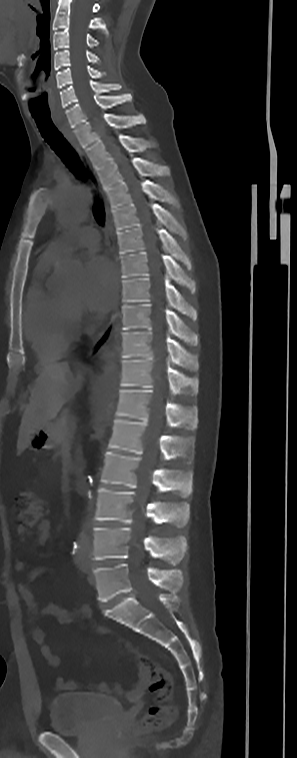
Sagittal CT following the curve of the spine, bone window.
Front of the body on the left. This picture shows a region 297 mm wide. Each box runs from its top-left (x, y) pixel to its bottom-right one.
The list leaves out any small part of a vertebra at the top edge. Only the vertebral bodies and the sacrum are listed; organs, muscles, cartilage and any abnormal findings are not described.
The C2 vertebra is at (53, 0) to (71, 27) (cut by the top edge). C3 at (53, 30) to (69, 45). The C4 vertebra is at (54, 50) to (69, 63). The C5 vertebra is at (57, 68) to (71, 82). C6 at (62, 86) to (75, 101). C7: (67, 104) to (85, 123). The T1 vertebra is at (76, 123) to (96, 143). The T2 vertebra is at (87, 141) to (107, 163). The T3 vertebra is at (99, 160) to (120, 183). The T4 vertebra is at (106, 182) to (129, 204). T5: (114, 204) to (137, 226). T6: (118, 226) to (143, 249). The T7 vertebra is at (121, 251) to (147, 273). The T8 vertebra is at (123, 276) to (148, 299). T9 at (123, 304) to (150, 327). T10: (123, 330) to (152, 355). T11 at (121, 358) to (152, 385). T12 at (117, 388) to (150, 417). The L1 vertebra is at (111, 418) to (145, 451). L2: (102, 452) to (139, 484). The L3 vertebra is at (96, 488) to (133, 519). L4 at (95, 526) to (129, 557). L5: (96, 562) to (130, 599). Sacrum and coccyx at (104, 592) to (206, 747).